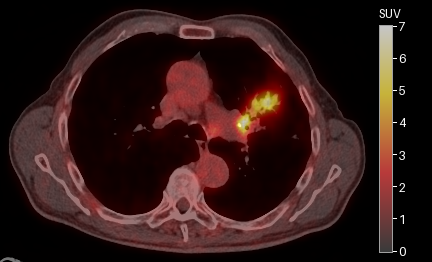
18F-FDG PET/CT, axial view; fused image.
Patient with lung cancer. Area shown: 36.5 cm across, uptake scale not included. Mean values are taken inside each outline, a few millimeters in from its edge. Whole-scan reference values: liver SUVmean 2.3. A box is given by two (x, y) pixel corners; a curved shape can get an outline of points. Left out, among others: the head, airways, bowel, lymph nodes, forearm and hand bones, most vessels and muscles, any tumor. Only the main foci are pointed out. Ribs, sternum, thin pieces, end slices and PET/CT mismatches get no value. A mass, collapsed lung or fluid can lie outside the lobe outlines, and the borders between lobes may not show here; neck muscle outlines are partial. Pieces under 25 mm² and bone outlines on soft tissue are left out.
Chest.
| Structure | Location | Uptake |
|---|---|---|
| left lower lobe | (204, 139)-(310, 219) | SUVmean 0.4, well below the liver |
| right lower lobe | (85, 137)-(198, 213) | SUVmean 0.4, well below the liver |
| left upper lobe | (201, 38)-(309, 145) | SUVmean 0.4, well below the liver |
| right upper lobe | (68, 34)-(200, 179) | SUVmean 0.3, well below the liver |
| aorta | (168, 62)-(209, 104) and (196, 152)-(229, 187) | SUVmean 1.7, below the liver |
| pulmonary artery | (210, 108)-(232, 133) | - |
| left deep back muscles | (190, 223)-(217, 239) | SUVmean 1.0 |
| right deep back muscles | (153, 222)-(180, 238) | SUVmean 1.0 |
| left scapula | outline (333, 165) (339, 167) (339, 174) (320, 190) (302, 212) (290, 220) (296, 212) (307, 204) (313, 192) (324, 183) | - |
| right scapula | outline (41, 153) (45, 155) (52, 172) (65, 183) (69, 191) (88, 210) (88, 214) (67, 194) (61, 183) (40, 168) (35, 157) | - |
| sternum | (179, 25)-(214, 38) | - |
| vertebrae (parts of two levels) | (171, 169)-(195, 181) and outline (170, 177) (178, 188) (185, 182) (185, 188) (197, 186) (195, 204) (215, 223) (215, 227) (208, 228) (195, 218) (170, 218) (155, 227) (148, 224) (170, 204) (167, 188) and (181, 223)-(187, 241) | SUVmean 1.0 |
| right ribs | (105, 31)-(124, 50) and (65, 75)-(80, 102) and (59, 117)-(67, 147) and (68, 163)-(84, 191) and outline (164, 194) (167, 197) (166, 205) (148, 221) (119, 222) (104, 218) (99, 213) (99, 209) (106, 208) (124, 216) (147, 214) (161, 203) | - |
| left ribs | (265, 45)-(284, 70) and (299, 86)-(314, 114) and (311, 128)-(318, 153) and (296, 168)-(310, 193) and outline (201, 194) (213, 212) (236, 222) (250, 222) (274, 208) (286, 208) (266, 227) (227, 227) (217, 223) (202, 209) (198, 200) | - |
A focus of increased uptake lies in the chest, left of the midline, next to the left upper lobe, at (236, 90)-(279, 135); peak SUV 6.8 in this picture.